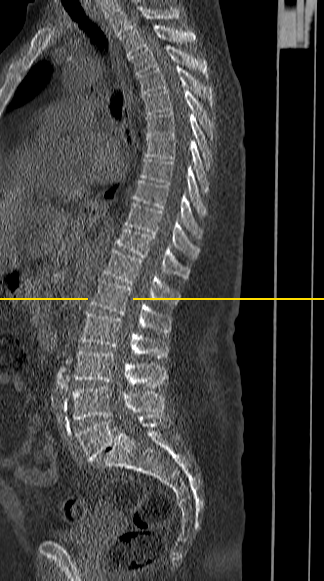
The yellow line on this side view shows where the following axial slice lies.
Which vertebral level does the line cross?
The line runs through the body of L1.
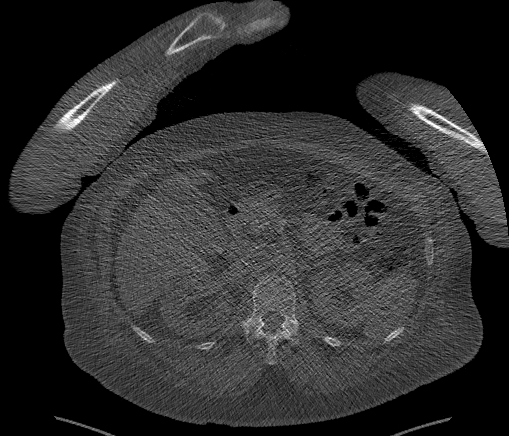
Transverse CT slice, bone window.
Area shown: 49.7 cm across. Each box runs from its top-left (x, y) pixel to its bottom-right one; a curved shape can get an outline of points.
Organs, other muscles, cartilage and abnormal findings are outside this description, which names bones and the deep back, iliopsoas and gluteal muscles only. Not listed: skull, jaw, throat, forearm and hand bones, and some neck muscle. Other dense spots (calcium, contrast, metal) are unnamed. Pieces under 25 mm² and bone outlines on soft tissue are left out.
Part of T12: outline (279, 330) (284, 331) (288, 337) (281, 337) (276, 342) (276, 362) (268, 363) (266, 361) (268, 341) (257, 335) (260, 331) (264, 334) (267, 332) (275, 335). L1 vertebra at (242, 275) to (298, 342). Left 10th rib: (426, 249) to (432, 264). Left 11th rib: (384, 327) to (402, 342). Left 12th rib at (325, 337) to (339, 345). The right 11th rib is at (132, 326) to (153, 342). Right 12th rib at (198, 343) to (213, 348). Left deep back muscles at (280, 337) to (359, 388). Right deep back muscles: (189, 343) to (262, 393). The right psoas is at (240, 300) to (244, 309).